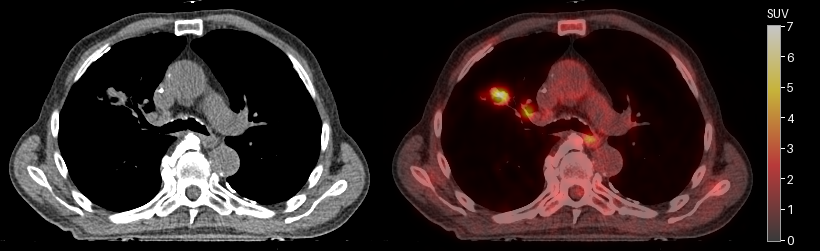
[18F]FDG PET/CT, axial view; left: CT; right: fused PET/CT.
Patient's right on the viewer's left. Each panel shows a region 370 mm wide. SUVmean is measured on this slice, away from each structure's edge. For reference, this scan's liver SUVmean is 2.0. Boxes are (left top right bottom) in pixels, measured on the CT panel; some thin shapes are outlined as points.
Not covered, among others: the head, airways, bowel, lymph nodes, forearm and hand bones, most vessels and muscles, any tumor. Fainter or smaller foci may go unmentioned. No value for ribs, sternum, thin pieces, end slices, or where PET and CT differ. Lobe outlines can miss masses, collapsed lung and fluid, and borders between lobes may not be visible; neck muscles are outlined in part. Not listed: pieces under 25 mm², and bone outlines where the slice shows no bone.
The slice passes through the chest.
| Structure | Location | Uptake |
|---|---|---|
| lower lobe of the left lung | (226 137 318 204) | mean SUV 0.4, well below the liver |
| lower lobe of the right lung | (59 129 171 210) | mean SUV 0.3, well below the liver |
| upper lobe of the left lung | (192 29 320 139) | mean SUV 0.3, well below the liver |
| upper lobe of the right lung | (59 32 185 139) | mean SUV 0.3, well below the liver |
| aorta | (167 60 205 99) and (209 143 240 175) | mean SUV 1.5, below the liver |
| pulmonary artery | (204 94 232 130) | mean SUV 1.5, below the liver |
| left paraspinal muscles | (198 209 235 227) | mean SUV 0.9 |
| right paraspinal muscles | (153 208 188 227) | mean SUV 0.9 |
| left scapula | outline 339,180 346,183 342,192 325,196 308,214 289,222 285,221 289,217 305,213 | - |
| right scapula | outline 29,167 41,170 57,196 68,205 78,207 82,212 69,208 52,196 46,186 38,183 30,175 | - |
| sternum | (174 19 202 35) | - |
| vertebrae (parts of two levels) | (169 137 198 165) and (179 153 208 173) and outline 179,180 206,182 209,192 228,206 229,213 219,213 211,205 201,202 179,204 166,215 158,215 159,208 178,192 and (190 209 197 221) | mean SUV 1.7 |
| right ribs | (75 46 109 81) and (52 113 58 136) and (55 154 66 178) and outline 165,177 174,180 175,190 151,216 129,221 112,218 146,205 164,188 and (73 193 91 210) | - |
| left ribs | (290 56 314 98) and (321 125 328 150) and (309 166 322 187) and outline 215,174 221,187 225,189 229,186 237,198 247,203 252,200 256,206 271,211 271,215 237,213 210,188 210,180 and (284 196 303 212) | - |
Focal uptake in the right lung field, in or next to the upper lobe of the right lung, at (106 87 126 104): SUV up to 6.4 here. Focal uptake in the chest, right of the midline, next to the upper lobe of the right lung, at (137 103 150 118): SUV up to 4.8 here. There is a focus of increased uptake in the chest, near the midline, next to the spine (SUV up to 4.3 here), at (199 133 213 144).